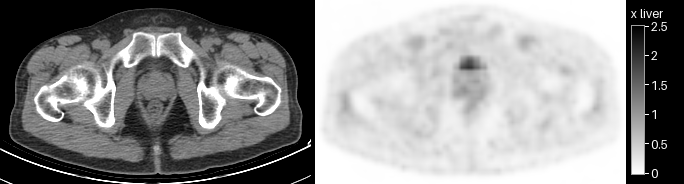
PET/CT with FDG, axial slice; CT on the left, PET in inverted gray scale on the right.
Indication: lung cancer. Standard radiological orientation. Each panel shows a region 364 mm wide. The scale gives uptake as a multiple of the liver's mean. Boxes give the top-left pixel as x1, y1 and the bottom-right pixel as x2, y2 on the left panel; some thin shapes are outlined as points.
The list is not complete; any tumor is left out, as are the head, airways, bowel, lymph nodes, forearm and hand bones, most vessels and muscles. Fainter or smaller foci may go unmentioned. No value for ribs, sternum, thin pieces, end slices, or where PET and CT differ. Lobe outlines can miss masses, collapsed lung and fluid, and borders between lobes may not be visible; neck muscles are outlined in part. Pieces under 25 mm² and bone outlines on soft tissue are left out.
Pelvis.
Outlined structures:
Urinary bladder: x1=152 y1=64 x2=157 y2=69
Left femoral artery: x1=213 y1=38 x2=219 y2=44
Right femoral artery: x1=92 y1=40 x2=100 y2=48
Left femoral vein: x1=200 y1=38 x2=211 y2=48
Right femoral vein: x1=100 y1=40 x2=109 y2=49
Left gluteus maximus: x1=172 y1=113 x2=286 y2=158; mean uptake 0.3 times the liver's
Right gluteus maximus: x1=26 y1=117 x2=140 y2=161; mean uptake 0.3 times the liver's
Left iliopsoas: x1=221 y1=44 x2=251 y2=69; mean uptake 0.3 times the liver's
Right iliopsoas: x1=68 y1=45 x2=90 y2=60; mean uptake 0.4 times the liver's
Left acetabulum and ischium: x1=197 y1=74 x2=225 y2=128; mean uptake 0.3 times the liver's
Left pubic bone: x1=156 y1=33 x2=194 y2=67; mean uptake 0.4 times the liver's
Right acetabulum, ischium and pubic bone: outline 138,32 154,37 154,49 130,67 124,66 121,60 113,63 111,78 114,84 114,120 108,127 101,126 85,103 106,86 106,68; mean uptake 0.4 times the liver's
Left femur: x1=213 y1=65 x2=280 y2=115; mean uptake 0.2 times the liver's
Right femur: x1=35 y1=64 x2=101 y2=121; mean uptake 0.2 times the liver's